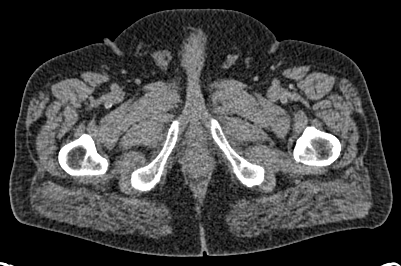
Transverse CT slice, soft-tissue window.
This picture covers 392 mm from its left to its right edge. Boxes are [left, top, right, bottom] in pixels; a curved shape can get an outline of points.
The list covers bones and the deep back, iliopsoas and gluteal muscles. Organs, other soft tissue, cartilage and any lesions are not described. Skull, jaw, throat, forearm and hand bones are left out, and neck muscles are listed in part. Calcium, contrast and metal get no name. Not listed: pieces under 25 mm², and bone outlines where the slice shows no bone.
Pelvic level.
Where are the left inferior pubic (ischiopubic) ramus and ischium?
Outline 211,120 217,121 226,142 241,158 262,167 260,183 249,186 238,179 207,126.
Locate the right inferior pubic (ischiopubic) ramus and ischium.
Outline 174,121 179,123 179,131 163,163 159,180 151,188 135,188 132,174 160,154.
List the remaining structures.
Left femur: [293, 127, 340, 166]
Right femur: [58, 134, 106, 175]
Right gluteus maximus: [37, 186, 168, 236]
Left gluteus maximus: [229, 175, 365, 236]
Left iliopsoas: [295, 112, 307, 128]